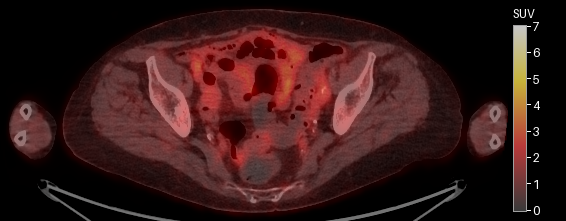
PET/CT with FDG, axial slice; PET fused with CT.
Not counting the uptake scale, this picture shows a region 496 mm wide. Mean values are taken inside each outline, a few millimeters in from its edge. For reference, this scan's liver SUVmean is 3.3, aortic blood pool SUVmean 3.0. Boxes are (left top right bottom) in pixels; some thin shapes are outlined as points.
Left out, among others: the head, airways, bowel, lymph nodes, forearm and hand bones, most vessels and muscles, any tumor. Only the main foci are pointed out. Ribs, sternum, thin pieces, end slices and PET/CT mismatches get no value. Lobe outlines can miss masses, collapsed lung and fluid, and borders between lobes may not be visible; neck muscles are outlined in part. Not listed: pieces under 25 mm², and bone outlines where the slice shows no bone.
Pelvic level.
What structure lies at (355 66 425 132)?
Left gluteus medius, mean SUV 0.8.
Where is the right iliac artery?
At (190 62 198 70).
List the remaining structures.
Left iliopsoas muscle: outline 373,44 381,45 383,52 370,54 354,80 338,90 333,89 329,74; mean SUV 1.1
Left gluteus minimus: outline 390,61 401,66 392,85 367,114 356,120 377,86 380,67; mean SUV 0.8
Right gluteus minimus: outline 123,70 136,75 144,95 166,125 148,115 136,103 119,78; mean SUV 0.9
Right gluteus medius: (94 78 153 131); mean SUV 0.9
Right iliopsoas muscle: outline 139,51 159,53 185,70 190,78 189,90 182,93 167,81 152,57 136,61 133,55; mean SUV 1.1
Sacrum: outline 294,183 301,186 286,190 275,201 263,198 252,202 239,190 226,187 235,185 242,189 269,190 286,188; mean SUV 0.9
Right gluteus maximus: outline 103,126 128,130 197,157 227,192 212,190 174,167 118,146 104,135; mean SUV 0.8
Left iliac artery: (322 77 328 92)
Left external iliac vein: (316 90 328 104)
Left gluteus maximus: outline 397,123 410,124 410,127 352,161 325,183 313,184 322,164 337,148 359,135; mean SUV 0.8
Right iliac bone: (146 57 190 137); mean SUV 1.4
Left iliac bone: (333 53 375 134); mean SUV 1.4
Right external iliac vein: (193 70 201 81)